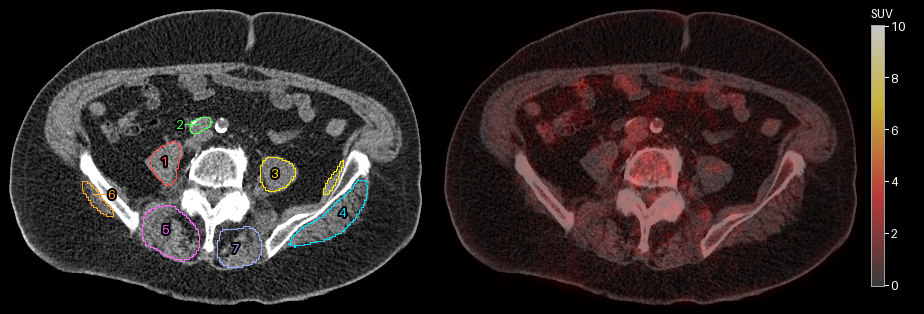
18F-FDG PET/CT, transverse slice; CT on the left, PET fused with CT on the right.
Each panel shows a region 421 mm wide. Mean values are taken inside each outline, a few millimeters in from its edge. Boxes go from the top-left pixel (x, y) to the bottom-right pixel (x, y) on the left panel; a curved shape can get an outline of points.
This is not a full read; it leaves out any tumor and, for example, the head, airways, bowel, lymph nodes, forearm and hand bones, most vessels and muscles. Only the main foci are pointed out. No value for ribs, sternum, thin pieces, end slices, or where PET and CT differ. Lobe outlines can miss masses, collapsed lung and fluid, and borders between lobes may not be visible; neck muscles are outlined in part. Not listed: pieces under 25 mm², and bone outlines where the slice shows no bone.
Pelvis.
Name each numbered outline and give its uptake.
1: right psoas, SUVmean 0.8
2: right common iliac artery
3: left psoas and iliacus, SUVmean 0.9
4: left gluteus medius, SUVmean 0.8
5: right deep back muscles, SUVmean 0.9
6: right gluteus medius, SUVmean 0.7
7: left deep back muscles, SUVmean 0.9
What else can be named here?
Left common iliac artery: (216, 118) to (229, 133)
Left common iliac vein: (202, 131) to (212, 139)
Right common iliac vein: (185, 134) to (201, 148)
Left ilium: outline (354, 149) (363, 152) (369, 160) (367, 173) (359, 176) (327, 210) (300, 225) (268, 257) (265, 243) (274, 229) (293, 215) (318, 209) (339, 182) (348, 155); SUVmean 1.3
Right ilium: outline (82, 151) (87, 151) (105, 182) (138, 215) (135, 231) (122, 221) (90, 177) (83, 173) (79, 165); SUVmean 1.2
Vertebrae (parts of two levels): (190, 148) to (246, 187) and (180, 191) to (193, 208) and (231, 194) to (247, 219) and outline (196, 197) (204, 198) (211, 209) (230, 198) (238, 214) (238, 221) (227, 217) (215, 225) (212, 250) (205, 247) (207, 225) (202, 215) (187, 211); SUVmean 2.1